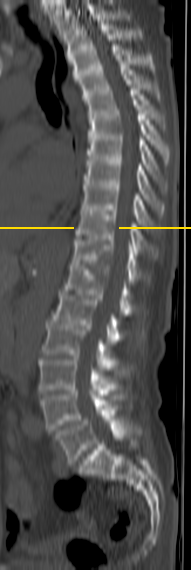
Sagittal CT along the spine; the yellow line, broken over the vertebra, marks the level of the next picture.
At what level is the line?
The slice is at T10.
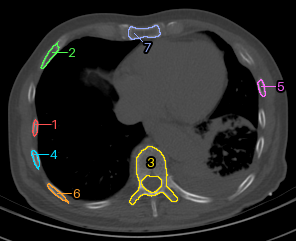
Axial CT, bone window.
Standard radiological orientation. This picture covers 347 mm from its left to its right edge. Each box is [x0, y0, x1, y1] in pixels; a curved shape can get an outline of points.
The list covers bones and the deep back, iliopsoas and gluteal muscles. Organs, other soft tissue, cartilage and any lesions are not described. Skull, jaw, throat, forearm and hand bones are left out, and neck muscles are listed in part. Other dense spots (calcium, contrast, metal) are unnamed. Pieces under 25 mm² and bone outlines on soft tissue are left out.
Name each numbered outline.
1: right 7th rib
2: right 5th rib
3: T10 vertebra
4: right 8th rib
5: left 6th rib
6: right 9th rib
7: sternum
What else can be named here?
Part of T9: [152, 201, 156, 216]
Left 5th rib: [240, 50, 253, 63]
Left 7th rib: [259, 110, 264, 127]
Left 8th rib: [256, 138, 263, 157]
Left 9th rib: [229, 174, 253, 199]
Left 10th rib: outline 171,176 173,181 183,190 211,200 198,202 181,196 171,187
Right 6th rib: [28, 84, 34, 103]
Right 10th rib: [86, 201, 112, 208]
Left deep back muscles: [158, 199, 198, 218]
Right deep back muscles: [110, 201, 150, 218]